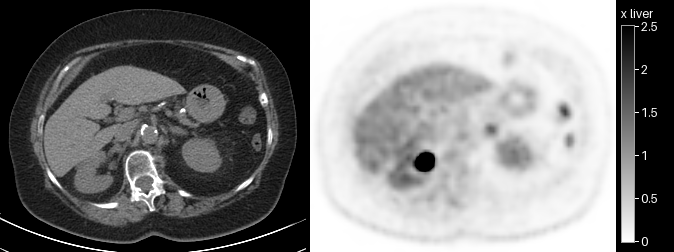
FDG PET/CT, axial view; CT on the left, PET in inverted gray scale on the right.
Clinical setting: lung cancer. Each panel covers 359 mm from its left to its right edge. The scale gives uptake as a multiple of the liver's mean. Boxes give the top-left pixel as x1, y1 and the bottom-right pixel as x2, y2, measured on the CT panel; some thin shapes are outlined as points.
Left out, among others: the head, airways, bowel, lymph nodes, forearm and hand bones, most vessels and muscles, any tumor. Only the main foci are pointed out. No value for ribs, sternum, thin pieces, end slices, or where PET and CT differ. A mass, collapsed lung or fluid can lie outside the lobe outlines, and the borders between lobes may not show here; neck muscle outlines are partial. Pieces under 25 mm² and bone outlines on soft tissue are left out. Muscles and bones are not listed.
Abdominal level.
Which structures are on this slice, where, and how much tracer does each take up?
Left adrenal gland at x1=170 y1=125 x2=185 y2=134. Left kidney x1=182 y1=139 x2=221 y2=171: mean uptake 1.1 times the liver's. The right kidney is at x1=75 y1=152 x2=112 y2=193, mean uptake 1.3 times the liver's. Liver x1=44 y1=66 x2=184 y2=176: mean uptake on this slice 1.0 times the whole liver's mean. Pancreas at x1=175 y1=112 x2=195 y2=126. Stomach x1=186 y1=85 x2=225 y2=122: mean uptake 0.6 times the liver's. Aorta, x1=141 y1=126 x2=158 y2=143, mean uptake 0.8 times the liver's. The inferior vena cava is at x1=114 y1=122 x2=134 y2=140, mean uptake 0.8 times the liver's. Portal and splenic vein: x1=118 y1=108 x2=131 y2=120 and x1=166 y1=109 x2=174 y2=117.
Increased uptake in or close to the right kidney lies at x1=104 y1=152 x2=124 y2=171; peak above 2.5 times the liver's mean, the top of the scale.